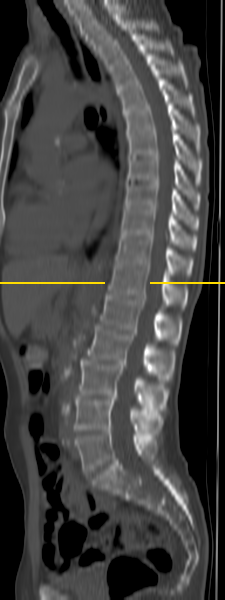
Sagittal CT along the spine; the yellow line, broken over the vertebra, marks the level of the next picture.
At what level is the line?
The line crosses the T12 vertebral body.
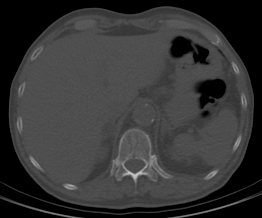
Axial CT, bone window.
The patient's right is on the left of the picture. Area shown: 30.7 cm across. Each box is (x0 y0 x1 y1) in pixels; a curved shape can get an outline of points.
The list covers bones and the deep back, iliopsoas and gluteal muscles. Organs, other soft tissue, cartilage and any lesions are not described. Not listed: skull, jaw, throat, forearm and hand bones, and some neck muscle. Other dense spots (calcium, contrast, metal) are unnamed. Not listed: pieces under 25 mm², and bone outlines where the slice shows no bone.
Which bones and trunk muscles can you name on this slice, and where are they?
[{"structure": "T12 vertebra", "location": "(115 129 157 183)"}, {"structure": "left 7th rib", "location": "(214 39 220 45)"}, {"structure": "left 8th rib", "location": "(232 63 239 74)"}, {"structure": "left 9th rib", "location": "(241 94 246 107)"}, {"structure": "left 10th rib", "location": "(233 135 241 151)"}, {"structure": "left 11th rib", "location": "(204 171 217 179)"}, {"structure": "left 12th rib", "location": "(153 159 172 178)"}, {"structure": "right 7th rib", "location": "(31 47 42 60)"}, {"structure": "right 8th rib", "location": "(18 83 24 96)"}, {"structure": "right 9th rib", "location": "(17 117 21 133)"}, {"structure": "right 10th rib", "location": "(30 157 42 171)"}, {"structure": "right 11th rib", "location": "(64 184 77 189)"}, {"structure": "right 12th rib", "location": "(110 162 116 174)"}, {"structure": "left deep back muscles", "location": "(139 180 195 197)"}, {"structure": "right deep back muscles", "location": "(85 180 131 197)"}]